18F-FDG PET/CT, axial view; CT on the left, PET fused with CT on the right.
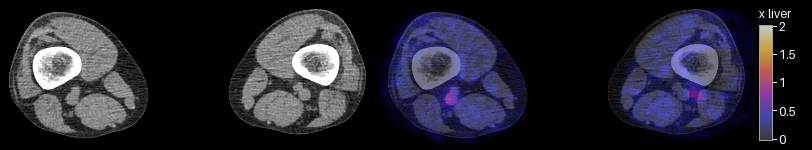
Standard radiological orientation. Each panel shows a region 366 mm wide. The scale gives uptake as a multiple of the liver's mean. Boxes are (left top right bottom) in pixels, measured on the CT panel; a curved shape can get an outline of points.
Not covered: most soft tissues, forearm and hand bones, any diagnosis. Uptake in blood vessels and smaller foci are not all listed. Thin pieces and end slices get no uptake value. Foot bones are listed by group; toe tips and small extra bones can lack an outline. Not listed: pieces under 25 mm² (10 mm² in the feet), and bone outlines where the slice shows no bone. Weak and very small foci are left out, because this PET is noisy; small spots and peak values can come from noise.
Thigh level.
[{"structure": "left femur", "location": "(292 44 338 85)", "uptake": "mean uptake 0.2 times the liver's"}, {"structure": "right femur", "location": "(33 47 81 89)", "uptake": "mean uptake 0.1 times the liver's"}]